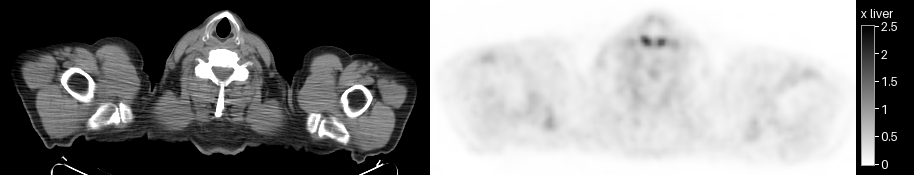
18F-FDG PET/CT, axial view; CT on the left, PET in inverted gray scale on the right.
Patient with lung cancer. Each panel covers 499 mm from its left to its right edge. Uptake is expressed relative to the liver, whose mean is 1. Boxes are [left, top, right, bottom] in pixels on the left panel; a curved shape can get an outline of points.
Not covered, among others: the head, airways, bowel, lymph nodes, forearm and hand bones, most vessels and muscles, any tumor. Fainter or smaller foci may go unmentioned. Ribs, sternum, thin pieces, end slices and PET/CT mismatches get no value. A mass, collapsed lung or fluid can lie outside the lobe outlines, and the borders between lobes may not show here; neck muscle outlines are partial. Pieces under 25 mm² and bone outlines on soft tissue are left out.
Level of the middle cervical spine.
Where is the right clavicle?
At [119, 104, 130, 120].
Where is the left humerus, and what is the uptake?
At [342, 84, 371, 117]; about 0.2 x liver.
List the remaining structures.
Left clavicle: [309, 114, 319, 131]
Right paraspinal muscles (part): [191, 84, 213, 110]; about 0.6 x liver
Left scapula: [318, 118, 347, 141]; about 0.3 x liver
Right humerus: [62, 68, 93, 101]; about 0.2 x liver
Cervical vertebrae (parts of three levels): [213, 49, 233, 59] and [195, 52, 251, 89] and [215, 90, 223, 116]
Right scapula: [90, 105, 119, 126]; about 0.4 x liver
Left paraspinal muscles (part): [227, 88, 246, 115]; about 0.5 x liver
A focus of increased uptake lies in the middle of the neck, near the midline, in front of the spine, at [212, 37, 220, 44]; up to 2.0 x liver. Focal uptake in the middle of the neck, near the midline, in front of the spine, at [228, 40, 234, 45]: up to 1.6 x liver.